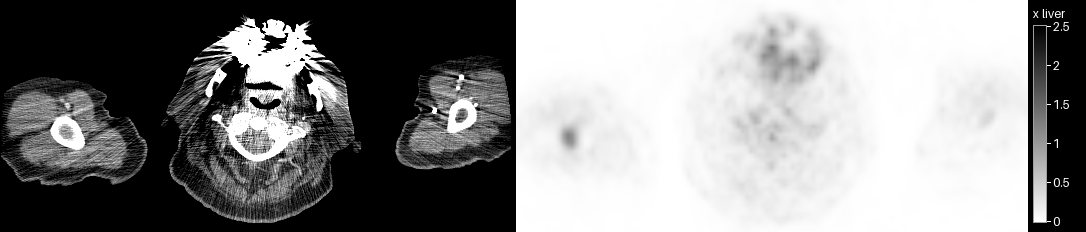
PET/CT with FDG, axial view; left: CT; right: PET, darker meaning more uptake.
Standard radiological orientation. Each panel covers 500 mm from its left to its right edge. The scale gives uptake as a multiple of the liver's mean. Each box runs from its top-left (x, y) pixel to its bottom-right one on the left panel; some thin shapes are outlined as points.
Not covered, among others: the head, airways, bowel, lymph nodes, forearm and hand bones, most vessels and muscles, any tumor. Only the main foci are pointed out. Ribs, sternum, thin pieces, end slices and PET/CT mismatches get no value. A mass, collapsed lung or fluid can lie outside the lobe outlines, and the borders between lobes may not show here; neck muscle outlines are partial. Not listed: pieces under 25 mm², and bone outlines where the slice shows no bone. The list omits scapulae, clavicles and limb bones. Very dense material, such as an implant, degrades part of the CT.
Level of the upper cervical spine.
| Structure | Location | Uptake |
|---|---|---|
| cervical vertebrae (parts of two levels) | outline (241, 112) (251, 116) (247, 128) (236, 135) (236, 140) (249, 154) (262, 155) (274, 147) (275, 140) (269, 133) (269, 117) (285, 121) (288, 135) (294, 133) (292, 126) (302, 129) (305, 134) (289, 140) (274, 156) (249, 159) (232, 145) (228, 131) (212, 119) (214, 115) (220, 115) (227, 128) (232, 117) and (251, 117) to (263, 130) | mean uptake 0.4 times the liver's |